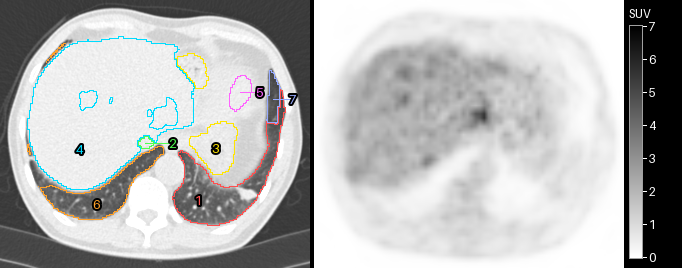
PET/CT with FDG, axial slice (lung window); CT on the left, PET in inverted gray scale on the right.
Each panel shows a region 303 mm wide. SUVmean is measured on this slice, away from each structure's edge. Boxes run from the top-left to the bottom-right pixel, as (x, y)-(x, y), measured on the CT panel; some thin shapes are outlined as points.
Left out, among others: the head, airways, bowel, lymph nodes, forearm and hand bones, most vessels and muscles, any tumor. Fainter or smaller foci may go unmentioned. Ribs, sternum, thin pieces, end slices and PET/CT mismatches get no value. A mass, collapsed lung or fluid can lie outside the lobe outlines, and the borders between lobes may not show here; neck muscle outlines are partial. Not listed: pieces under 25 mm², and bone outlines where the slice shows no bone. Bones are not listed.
Level of the lung bases and upper abdomen.
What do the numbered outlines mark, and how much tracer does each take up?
1: left lower lobe, SUVmean 0.3
2: inferior vena cava
3: stomach, SUVmean 1.1
4: liver, SUVmean 2.1
5: myocardium
6: right lower lobe, SUVmean 0.4
7: left upper lobe
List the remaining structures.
Aorta: (155, 155)-(183, 185); SUVmean 1.1
Left deep back muscles: (152, 227)-(209, 246); SUVmean 0.8
Right deep back muscles: (89, 223)-(142, 245); SUVmean 0.8
Further areas of uptake in the abdomen or pelvis: (160, 109)-(172, 121); peak SUV 5.5 in this picture.